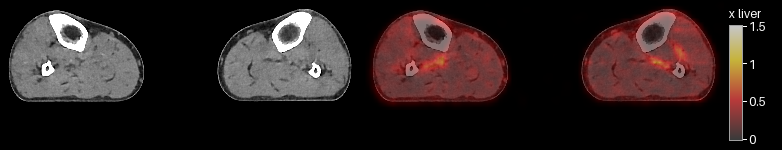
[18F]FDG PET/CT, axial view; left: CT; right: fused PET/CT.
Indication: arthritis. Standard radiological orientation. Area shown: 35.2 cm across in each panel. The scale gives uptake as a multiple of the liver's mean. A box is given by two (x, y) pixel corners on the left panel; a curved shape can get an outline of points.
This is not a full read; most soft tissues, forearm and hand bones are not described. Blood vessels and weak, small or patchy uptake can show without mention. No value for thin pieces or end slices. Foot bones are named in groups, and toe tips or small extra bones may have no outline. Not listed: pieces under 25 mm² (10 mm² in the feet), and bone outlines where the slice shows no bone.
The slice passes through the lower legs.
Left fibula: (309, 63)-(320, 77). Right fibula at (42, 61)-(53, 76). The left tibia is at (272, 11)-(311, 51), about 0.1 x liver. The right tibia is at (50, 12)-(87, 51), about 0.1 x liver.